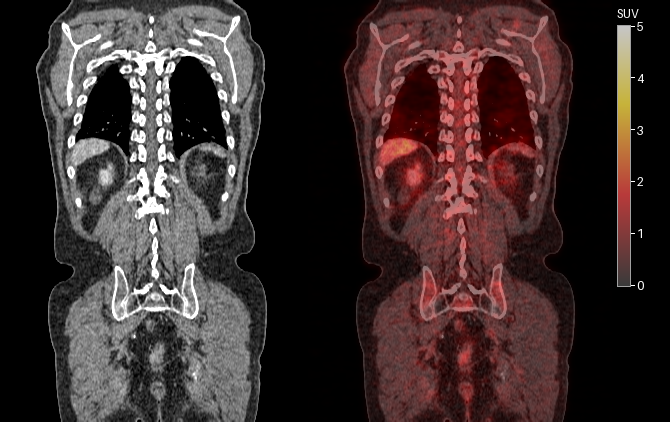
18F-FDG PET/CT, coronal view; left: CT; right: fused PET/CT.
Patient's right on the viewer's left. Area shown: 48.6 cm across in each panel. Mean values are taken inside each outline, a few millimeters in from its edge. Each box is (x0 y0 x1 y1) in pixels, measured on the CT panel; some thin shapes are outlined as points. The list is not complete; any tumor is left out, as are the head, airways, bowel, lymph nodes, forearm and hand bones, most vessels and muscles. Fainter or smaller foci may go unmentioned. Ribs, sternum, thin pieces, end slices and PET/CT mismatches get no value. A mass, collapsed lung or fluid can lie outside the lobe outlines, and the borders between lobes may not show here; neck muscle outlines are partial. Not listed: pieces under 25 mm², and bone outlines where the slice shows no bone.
The plane lies in the back part of the trunk.
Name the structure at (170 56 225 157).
Left lower lobe, SUVmean 0.7.
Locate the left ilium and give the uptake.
At (182 263 197 318); SUVmean 1.0.
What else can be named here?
Right lower lobe: (76 73 131 155); SUVmean 0.7
Sacrum: (125 283 169 316) and outline 160,283 168,291 171,291 174,287 177,289 177,292 183,298 183,314 173,310 172,294 165,293; SUVmean 0.8
Left ischium: (192 369 196 378)
Right scapula: outline 63,23 66,24 70,38 76,45 80,45 86,39 99,36 96,40 83,44 72,60 70,73 72,87 70,88 71,100 69,104 67,86 74,49 62,29
Vertebrae (parts of 16 levels): (149 17 152 23) and (149 30 152 37) and (145 41 154 52) and (128 49 171 65) and (135 64 145 74) and (154 64 162 74) and (140 81 144 91) and (156 81 160 93) and (140 98 145 110) and (155 99 160 110) and (139 114 144 125) and (156 114 161 125) and (157 129 163 142) and (139 131 144 142) and (139 146 145 160) and (158 146 164 160) and (154 167 166 194) and (137 169 148 194) and (162 186 169 196) and outline 139,188 141,189 142,202 145,204 149,197 153,197 157,204 161,204 162,211 161,209 160,211 149,211 141,215 141,201 127,200 128,195 135,195 and (135 208 140 218) and (149 218 156 232) and (151 236 156 252) and (151 255 156 267) and (151 268 157 278); SUVmean 1.2
Left scapula: outline 234,17 238,17 238,22 225,39 225,48 229,53 235,73 235,102 231,98 234,93 233,73 230,60 223,50 222,41 209,35 199,37 196,33 196,30 198,30 199,32 207,32 208,34 215,34 219,38 224,38
Left ribs: (188 39 200 44) and outline 175,49 184,49 187,53 197,54 198,56 200,54 209,56 213,60 213,65 203,61 196,55 179,55 178,53 177,55 173,55 and (165 62 174 72) and (212 73 221 82) and (162 77 167 89) and (219 90 225 102) and (163 94 168 106) and (222 111 229 123) and (163 111 169 123) and (165 131 171 140) and (226 137 233 149) and (167 154 172 160) and (229 165 234 177) and (222 193 227 200)
Right upper lobe: (100 66 117 78)
Right kidney: (99 165 112 187)
Left gluteus medius: (195 268 208 303); SUVmean 0.5
Liver: (71 139 108 166); SUVmean 2.0
Left gluteus maximus: (190 281 248 421); SUVmean 0.5
Left deep back muscles: (159 193 197 278) and (153 17 174 48); SUVmean 0.7
Right ribs: (101 41 111 50) and outline 115,51 125,51 127,53 127,59 124,57 104,59 99,65 87,72 87,66 92,60 105,58 and (121 66 131 72) and (83 77 94 89) and (129 77 138 87) and (132 92 138 104) and (76 96 86 106) and (132 111 138 123) and (74 114 81 125) and (131 129 137 140) and (68 137 73 147) and (131 154 136 160) and (67 167 73 177) and (76 199 79 205)
Right gluteus maximus: (66 281 125 421); SUVmean 0.5
Right deep back muscles: (109 208 150 284) and (125 19 147 52); SUVmean 0.7
Right ilium: (111 266 127 320); SUVmean 1.1
Spleen: (201 146 225 157)
Right gluteus medius: (104 272 113 295)